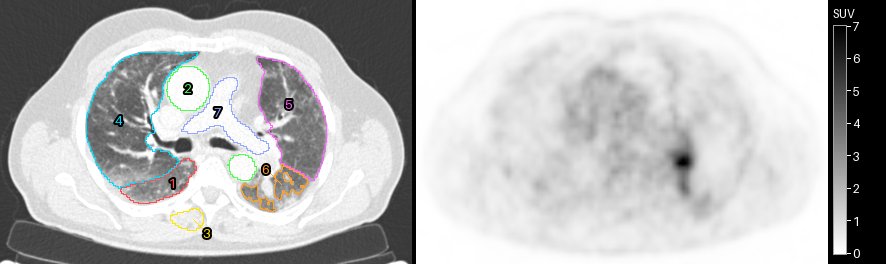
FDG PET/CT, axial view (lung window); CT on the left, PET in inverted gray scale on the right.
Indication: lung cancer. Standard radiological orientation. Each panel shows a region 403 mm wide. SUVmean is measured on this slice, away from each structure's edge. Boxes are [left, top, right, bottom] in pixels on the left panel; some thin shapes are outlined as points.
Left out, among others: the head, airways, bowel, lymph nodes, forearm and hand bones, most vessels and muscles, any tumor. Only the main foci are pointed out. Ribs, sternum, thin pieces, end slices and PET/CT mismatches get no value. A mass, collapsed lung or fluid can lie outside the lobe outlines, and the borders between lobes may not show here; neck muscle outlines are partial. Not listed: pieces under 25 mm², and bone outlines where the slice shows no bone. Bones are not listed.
Chest.
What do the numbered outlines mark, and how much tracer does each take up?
1: right lower lobe, SUVmean 1.2
2: aorta, SUVmean 2.0
3: right deep back muscles, SUVmean 0.8
4: right upper lobe, SUVmean 0.9
5: left upper lobe, SUVmean 0.9
6: left lower lobe
7: pulmonary artery, SUVmean 1.9
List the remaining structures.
Left deep back muscles: [213, 211, 245, 233]; SUVmean 0.8
A focus of increased uptake lies in the chest, left of the midline, next to the left lower lobe and the pulmonary artery, at [258, 151, 276, 192]; peak above SUV 7, the top of the scale.